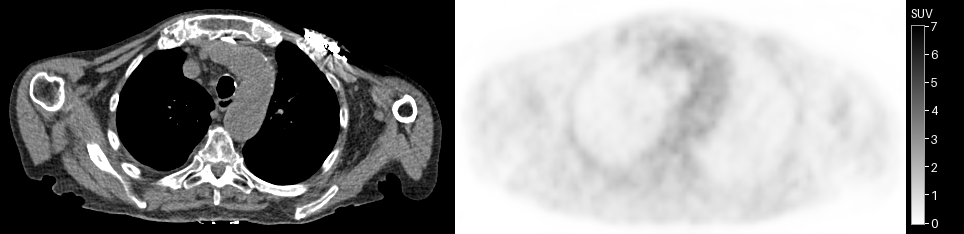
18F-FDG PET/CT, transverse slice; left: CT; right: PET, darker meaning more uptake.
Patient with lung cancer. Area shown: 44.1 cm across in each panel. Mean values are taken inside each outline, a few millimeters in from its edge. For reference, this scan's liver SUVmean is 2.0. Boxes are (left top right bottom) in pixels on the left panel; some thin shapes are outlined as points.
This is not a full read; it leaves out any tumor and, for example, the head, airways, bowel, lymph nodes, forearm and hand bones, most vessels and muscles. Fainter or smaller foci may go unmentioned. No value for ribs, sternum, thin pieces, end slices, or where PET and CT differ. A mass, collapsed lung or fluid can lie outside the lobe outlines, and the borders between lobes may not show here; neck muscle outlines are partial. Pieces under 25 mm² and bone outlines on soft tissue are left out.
Chest.
Outlined structures:
- Left lower lobe: (243 141 307 183); SUVmean 0.5, well below the liver
- Left upper lobe: (249 43 338 176); SUVmean 0.5, well below the liver
- Right upper lobe: (117 49 213 170); SUVmean 0.5, well below the liver
- Aorta: (225 49 273 140); SUVmean 1.9, similar to the liver
- Left deep back muscles: (222 186 250 203); SUVmean 1.0
- Right deep back muscles: (180 183 212 202); SUVmean 1.2
- Left humerus: (393 95 416 122); SUVmean 0.4
- Right humerus: (29 72 64 110); SUVmean 0.5
- Left scapula: outline 333,186 336,187 336,190 324,204 302,217 297,216 298,208 320,199
- Right scapula: outline 91,140 127,182 129,194 144,204 142,207 127,196 123,184 116,176 102,171 94,163 87,145; SUVmean 0.8
- Sternum: (193 15 254 38)
- Vertebrae (parts of two levels): (201 132 235 162) and outline 205,166 216,180 222,177 228,166 252,188 246,193 232,183 217,185 210,180 186,188 183,185 185,180 201,172 and (214 189 219 203); SUVmean 1.8
- Right ribs: (157 29 181 48) and (126 55 141 76) and (111 94 118 111) and (109 131 118 148) and outline 196,156 201,160 199,169 189,173 179,187 164,185 163,178 187,168 and (122 164 139 177)
- Left ribs: (269 31 281 45) and (297 41 313 59) and (326 74 339 90) and (340 109 347 126) and (322 151 336 171) and outline 238,158 251,174 262,181 276,186 298,184 304,190 298,194 262,191 237,172 235,163